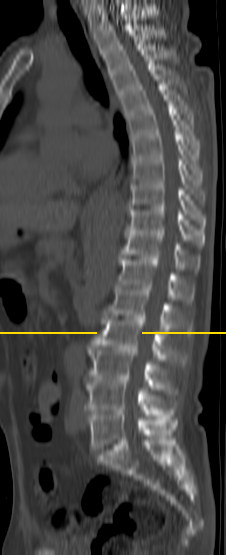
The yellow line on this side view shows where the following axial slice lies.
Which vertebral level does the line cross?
The line runs through the body of L2.
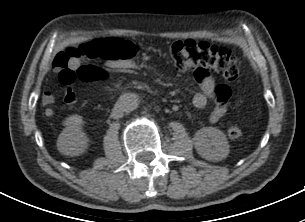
Axial CT, soft-tissue window.
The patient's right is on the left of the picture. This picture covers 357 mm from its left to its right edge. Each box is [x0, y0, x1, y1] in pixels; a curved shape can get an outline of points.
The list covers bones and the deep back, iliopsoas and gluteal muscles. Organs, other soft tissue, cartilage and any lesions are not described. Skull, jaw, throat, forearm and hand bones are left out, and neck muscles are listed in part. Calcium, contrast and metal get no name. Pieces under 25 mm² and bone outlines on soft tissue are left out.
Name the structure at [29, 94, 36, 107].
Right 10th rib.
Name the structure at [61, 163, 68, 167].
Right 12th rib.
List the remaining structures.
Right deep back muscles: [81, 173, 145, 200]
Left 11th rib: [261, 134, 268, 146]
Right psoas: [104, 125, 123, 162]
Left 10th rib: [265, 93, 274, 105]
Right 11th rib: [35, 132, 41, 145]
L2 vertebra: outline 136,120 147,120 155,126 163,154 183,159 170,160 167,163 168,171 165,172 157,164 150,164 156,157 152,150 141,150 135,154 134,160 144,166 137,168 134,177 131,178 125,169 114,173 114,170 129,159 123,135 127,127
Part of L1: [146, 166, 163, 195] and [137, 167, 146, 176]
Left deep back muscles: [158, 165, 219, 197]
Left psoas: [170, 123, 190, 155]